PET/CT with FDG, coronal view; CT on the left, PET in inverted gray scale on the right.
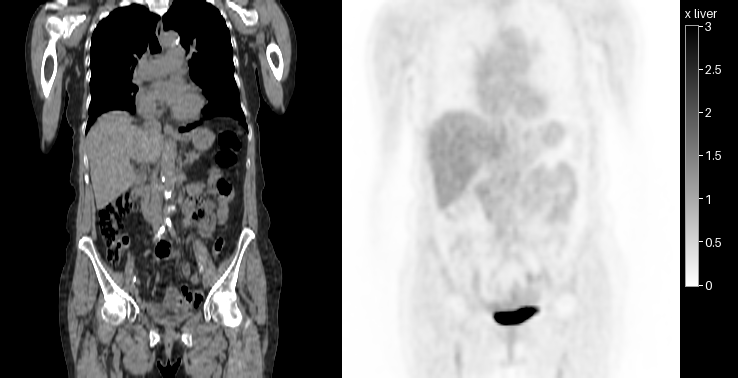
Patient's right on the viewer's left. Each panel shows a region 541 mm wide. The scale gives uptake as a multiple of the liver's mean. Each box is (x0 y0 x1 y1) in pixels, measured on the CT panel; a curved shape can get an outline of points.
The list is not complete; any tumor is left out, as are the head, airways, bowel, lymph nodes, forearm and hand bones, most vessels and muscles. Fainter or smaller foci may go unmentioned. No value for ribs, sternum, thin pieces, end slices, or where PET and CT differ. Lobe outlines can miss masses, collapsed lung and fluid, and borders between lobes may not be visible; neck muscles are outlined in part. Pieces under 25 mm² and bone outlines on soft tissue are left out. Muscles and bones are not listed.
The plane lies in the middle of the trunk.
| Structure | Location | Uptake |
|---|---|---|
| urinary bladder | (153 312 192 324) | peak over 3 x liver, where the scale ends |
| liver | (86 112 164 208) | mean uptake on this slice 1.0 times the whole liver's mean |
| left lower lobe | (203 72 246 130) and (179 122 198 130) | mean uptake 0.1 times the liver's |
| right lower lobe | (86 116 96 130) | - |
| right middle lobe | (89 81 137 118) | mean uptake 0.2 times the liver's |
| left upper lobe | (163 0 233 93) | mean uptake 0.2 times the liver's |
| right upper lobe | (90 3 158 86) | mean uptake 0.2 times the liver's |
| pancreas | (187 150 198 165) | - |
| stomach | (179 128 215 149) | mean uptake 0.6 times the liver's |
| myocardium | (171 87 204 121) | - |
| left atrium | (151 78 186 105) | mean uptake 0.7 times the liver's |
| right atrium | (135 91 159 118) | mean uptake 0.7 times the liver's |
| left ventricle | (175 91 196 115) | mean uptake 0.7 times the liver's |
| aorta | (158 144 175 199) and (163 31 176 46) | mean uptake 0.7 times the liver's |
| left common iliac artery | (168 222 175 236) | - |
| left iliac artery | (200 266 203 274) | - |
| right common iliac artery | (153 225 164 243) | - |
| right iliac artery | (132 278 135 283) | - |
| left iliac vein | (202 275 207 286) | - |
| right external iliac or femoral vein | (130 284 135 293) | - |
| inferior vena cava | (151 184 162 224) and (144 119 160 136) | mean uptake 0.7 times the liver's |
| portal and splenic vein | (132 156 145 161) | - |
| pulmonary artery | (145 47 183 77) | mean uptake 0.7 times the liver's |